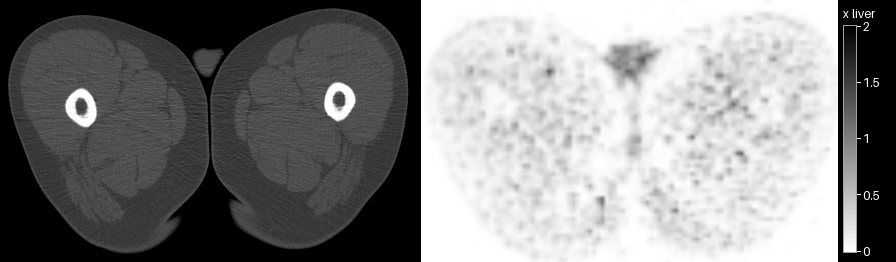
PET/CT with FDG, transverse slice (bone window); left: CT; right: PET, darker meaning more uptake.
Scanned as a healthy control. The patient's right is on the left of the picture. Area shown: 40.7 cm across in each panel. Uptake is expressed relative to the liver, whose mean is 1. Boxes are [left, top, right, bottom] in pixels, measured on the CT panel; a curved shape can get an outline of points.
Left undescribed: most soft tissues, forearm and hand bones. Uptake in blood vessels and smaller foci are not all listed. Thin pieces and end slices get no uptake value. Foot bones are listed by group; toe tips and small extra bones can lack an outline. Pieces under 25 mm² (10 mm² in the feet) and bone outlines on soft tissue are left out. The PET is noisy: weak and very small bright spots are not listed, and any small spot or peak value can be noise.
Thighs.
The right gluteus maximus is at [85, 190, 114, 213], mean uptake 0.2 times the liver's. Left femur, [323, 81, 356, 121], mean uptake 0.2 times the liver's. The right femur is at [64, 87, 97, 128], mean uptake 0.1 times the liver's.